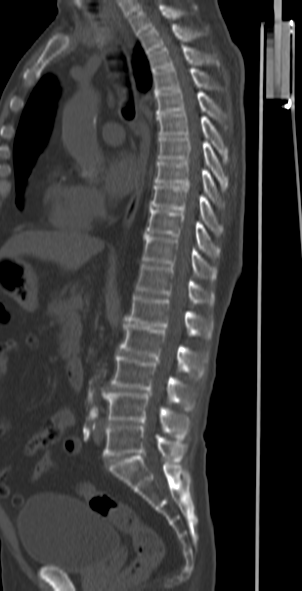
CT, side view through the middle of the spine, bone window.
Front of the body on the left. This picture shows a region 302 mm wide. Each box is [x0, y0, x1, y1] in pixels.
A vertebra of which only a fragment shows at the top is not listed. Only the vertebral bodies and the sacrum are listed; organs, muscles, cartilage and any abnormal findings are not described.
Vertebral levels from the top down:
C7: [121, 0, 138, 14] (only partly shown)
T1: [130, 13, 149, 31]
T2: [141, 31, 161, 49]
T3: [149, 51, 169, 68]
T4: [153, 70, 178, 89]
T5: [156, 92, 183, 113]
T6: [159, 114, 187, 134]
T7: [159, 138, 190, 158]
T8: [158, 165, 187, 185]
T9: [153, 186, 186, 209]
T10: [149, 211, 182, 234]
T11: [143, 237, 177, 263]
T12: [137, 267, 172, 293]
L1: [131, 297, 167, 326]
L2: [124, 324, 163, 356]
L3: [114, 357, 154, 389]
L4: [108, 393, 148, 419]
L5: [106, 426, 142, 455]
Sacrum and coccyx: [108, 450, 197, 581]